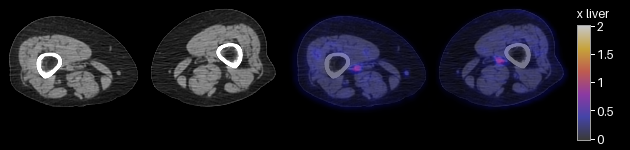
PET/CT with FDG, axial slice; left: CT; right: fused PET/CT.
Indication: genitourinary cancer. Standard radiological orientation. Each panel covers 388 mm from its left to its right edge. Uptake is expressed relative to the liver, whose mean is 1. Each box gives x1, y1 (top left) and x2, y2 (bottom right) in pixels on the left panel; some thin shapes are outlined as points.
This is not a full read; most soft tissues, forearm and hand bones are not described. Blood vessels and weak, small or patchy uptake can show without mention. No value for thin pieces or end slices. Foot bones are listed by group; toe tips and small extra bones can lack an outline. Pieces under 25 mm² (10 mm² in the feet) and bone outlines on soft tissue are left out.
Thighs.
Anatomy and uptake:
Left femur: x1=217 y1=43 x2=241 y2=67; mean uptake 0.1 times the liver's
Right femur: x1=36 y1=53 x2=61 y2=77; mean uptake 0.1 times the liver's